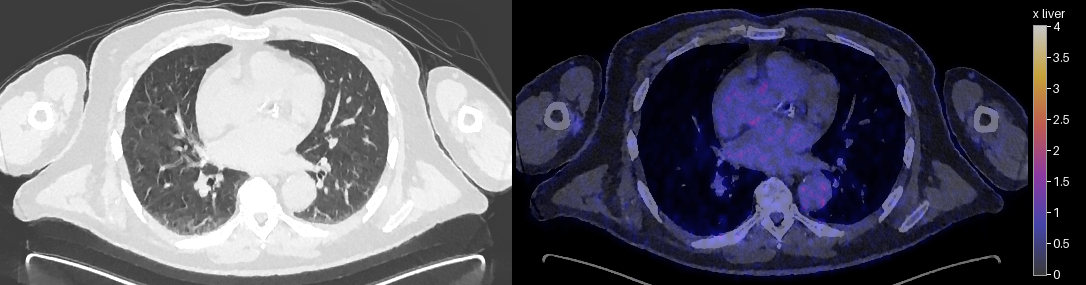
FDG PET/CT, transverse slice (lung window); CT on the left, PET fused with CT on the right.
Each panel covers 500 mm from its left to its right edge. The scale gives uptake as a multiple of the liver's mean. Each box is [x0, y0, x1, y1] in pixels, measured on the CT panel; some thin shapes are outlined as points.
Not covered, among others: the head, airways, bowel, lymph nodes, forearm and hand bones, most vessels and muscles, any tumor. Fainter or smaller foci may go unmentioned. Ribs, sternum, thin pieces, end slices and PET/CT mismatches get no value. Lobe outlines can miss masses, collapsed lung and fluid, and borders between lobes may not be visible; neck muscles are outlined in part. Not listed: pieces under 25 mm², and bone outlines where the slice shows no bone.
Chest.
| Structure | Location | Uptake |
|---|---|---|
| lower lobe of the left lung | [295, 150, 383, 225] | about 0.2 x liver |
| lower lobe of the right lung | [144, 163, 248, 235] | about 0.2 x liver |
| middle lobe of the right lung | [121, 44, 229, 206] | about 0.2 x liver |
| upper lobe of the left lung | [273, 38, 389, 168] | about 0.2 x liver |
| upper lobe of the right lung | [164, 43, 221, 59] | - |
| heart muscle | [275, 70, 323, 120] | about 0.3 x liver |
| left atrium | [221, 121, 294, 169] | about 0.8 x liver |
| right atrium | [195, 73, 225, 134] | about 0.7 x liver |
| right ventricle | [226, 52, 294, 94] | about 0.6 x liver |
| aorta | [223, 87, 258, 122] and [282, 175, 315, 208] | about 0.8 x liver |
| left paraspinal muscles | [268, 230, 311, 252] | about 0.3 x liver |
| right paraspinal muscles | [218, 232, 257, 254] | about 0.4 x liver |
| left humerus | [457, 106, 483, 133] | about 0.2 x liver |
| right humerus | [27, 103, 52, 129] | about 0.2 x liver |
| left scapula | [387, 204, 410, 229] | - |
| sternum | [232, 26, 269, 38] | - |
| vertebrae (parts of two levels) | [230, 180, 278, 239] and [255, 230, 269, 242] | - |
| right ribs | [151, 38, 182, 60] and [118, 78, 131, 111] and [112, 132, 122, 160] and [121, 182, 145, 221] and outline 240,208 244,210 245,217 223,240 198,247 178,246 177,242 190,241 222,228 237,216 | - |
| left ribs | [317, 36, 357, 55] and [381, 85, 394, 115] and [388, 138, 397, 167] and [363, 189, 385, 221] and outline 277,205 290,218 325,230 324,236 303,235 297,232 277,216 275,212 | - |